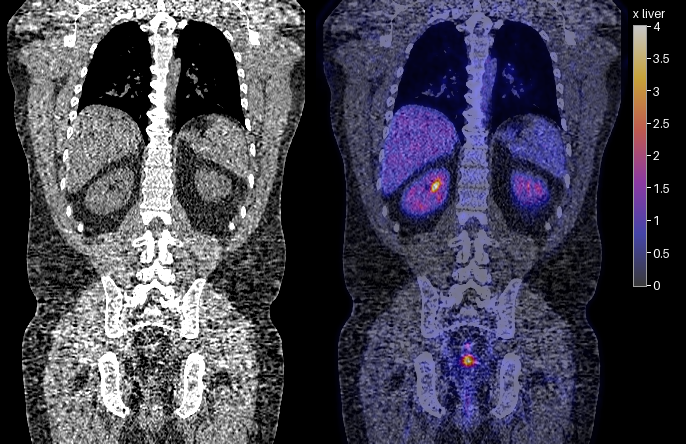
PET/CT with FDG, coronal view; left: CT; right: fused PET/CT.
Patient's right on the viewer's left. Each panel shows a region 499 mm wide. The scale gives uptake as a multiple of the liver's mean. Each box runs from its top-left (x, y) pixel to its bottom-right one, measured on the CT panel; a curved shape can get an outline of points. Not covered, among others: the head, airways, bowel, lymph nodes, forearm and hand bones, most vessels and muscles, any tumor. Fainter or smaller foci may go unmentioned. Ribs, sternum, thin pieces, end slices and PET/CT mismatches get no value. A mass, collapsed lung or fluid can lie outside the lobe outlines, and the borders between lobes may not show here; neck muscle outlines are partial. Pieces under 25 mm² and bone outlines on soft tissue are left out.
The plane lies in the back part of the trunk.
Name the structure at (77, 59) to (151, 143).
Right lower lobe, mean uptake 0.3 times the liver's.
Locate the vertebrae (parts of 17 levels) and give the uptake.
At (157, 0) to (164, 9) and (178, 7) to (184, 14) and (136, 9) to (144, 17) and (149, 13) to (174, 22) and (150, 23) to (175, 40) and (154, 41) to (172, 55) and (152, 56) to (168, 69) and (151, 67) to (166, 84) and (150, 85) to (164, 97) and (152, 100) to (165, 113) and (149, 114) to (166, 131) and (148, 132) to (170, 147) and (146, 149) to (170, 165) and (143, 169) to (171, 187) and (140, 189) to (171, 209) and (141, 211) to (170, 223) and (158, 230) to (181, 261) and (133, 232) to (153, 261) and (140, 251) to (144, 261) and (166, 252) to (172, 264) and (143, 259) to (170, 282) and (136, 271) to (140, 279) and (171, 273) to (174, 282) and (139, 280) to (170, 296); mean uptake 0.5 times the liver's.
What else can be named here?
Right upper lobe: (88, 22) to (148, 71); mean uptake 0.3 times the liver's
Right adrenal gland: (132, 151) to (137, 157)
Left ribs: (194, 10) to (199, 12) and (178, 21) to (185, 27) and (224, 31) to (231, 40) and (174, 38) to (176, 43) and (235, 53) to (240, 61) and (237, 69) to (243, 77) and (240, 84) to (246, 93) and (241, 98) to (246, 109) and (244, 119) to (249, 129) and (250, 144) to (254, 154) and (249, 174) to (252, 187) and (241, 208) to (245, 217) and (230, 223) to (234, 229)
Stomach: (182, 132) to (192, 141)
Right ribs: (112, 10) to (132, 22) and (140, 25) to (147, 30) and (149, 37) to (152, 43) and (89, 44) to (95, 52) and (80, 67) to (86, 75) and (75, 85) to (81, 93) and (71, 98) to (76, 106) and (69, 111) to (75, 121) and (68, 127) to (71, 137) and (63, 149) to (67, 160) and (60, 179) to (64, 189) and (66, 205) to (69, 216) and (77, 226) to (81, 231)
Left gluteus medius: (200, 284) to (238, 376); mean uptake 0.2 times the liver's
Left ilium: (180, 278) to (205, 339); mean uptake 0.4 times the liver's
Right deep back muscles: (119, 261) to (135, 286) and (135, 0) to (156, 17); mean uptake 0.3 times the liver's
Spleen: (192, 116) to (248, 179); mean uptake 0.7 times the liver's
Left lower lobe: (175, 45) to (244, 132); mean uptake 0.3 times the liver's
Aorta: (166, 59) to (181, 110)
Right kidney: (84, 169) to (132, 214); mean uptake 1.3 times the liver's
Right gluteus medius: (68, 280) to (104, 336); mean uptake 0.1 times the liver's
Left gluteus maximus: (214, 396) to (251, 443) and (233, 322) to (254, 392); mean uptake 0.2 times the liver's
Right scapula: outline (72, 0) (77, 0) (90, 6) (76, 19) (75, 40) (73, 46) (70, 47) (65, 46) (64, 38) (65, 35) (73, 33) (74, 21) (79, 11) (77, 4) and (101, 0) to (106, 2); mean uptake 0.3 times the liver's
Right hip bone: (96, 350) to (128, 417); mean uptake 0.4 times the liver's
Left upper lobe: (178, 22) to (234, 62); mean uptake 0.2 times the liver's
Liver: (65, 106) to (141, 194); mean uptake on this slice 1.0 times the whole liver's mean
Sacrum: (119, 292) to (184, 335); mean uptake 0.4 times the liver's
Right psoas: (119, 199) to (140, 241); mean uptake 0.1 times the liver's
Right gluteus maximus: (46, 315) to (89, 443); mean uptake 0.2 times the liver's
Left psoas: (172, 199) to (189, 232); mean uptake 0.1 times the liver's
Right ilium: (100, 275) to (121, 336); mean uptake 0.4 times the liver's
Left hip bone: (175, 352) to (204, 418); mean uptake 0.4 times the liver's
Left deep back muscles: (173, 256) to (194, 279) and (165, 0) to (185, 14); mean uptake 0.2 times the liver's
Left kidney: (194, 170) to (231, 201); mean uptake 1.2 times the liver's
Left scapula: outline (233, 0) (242, 0) (240, 8) (248, 19) (249, 27) (257, 32) (257, 44) (251, 43) (247, 30) (247, 18) (232, 2); mean uptake 0.3 times the liver's
On PET there is increased uptake at (115, 177) to (125, 192), in or next to the right kidney (peak above 4 times the liver's mean, the top of the scale).
Further areas of uptake in the abdomen or pelvis: (146, 355) to (157, 365); peak above 4 times the liver's mean, the top of the scale.